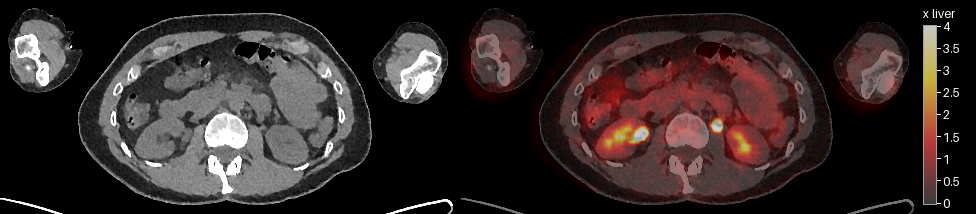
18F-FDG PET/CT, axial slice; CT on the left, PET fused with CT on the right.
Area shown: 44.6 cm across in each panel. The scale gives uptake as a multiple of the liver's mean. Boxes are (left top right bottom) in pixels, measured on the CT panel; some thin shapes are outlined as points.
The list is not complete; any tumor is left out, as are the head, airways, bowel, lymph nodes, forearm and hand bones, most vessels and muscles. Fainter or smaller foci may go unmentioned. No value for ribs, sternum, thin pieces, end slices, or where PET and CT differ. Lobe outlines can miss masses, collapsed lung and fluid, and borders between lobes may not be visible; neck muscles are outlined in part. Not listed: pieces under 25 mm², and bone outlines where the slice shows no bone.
Abdomen.
Left kidney (266 126 308 163): mean uptake 1.5 times the liver's. Right kidney, (135 120 183 157), mean uptake 1.7 times the liver's. The aorta is at (229 98 243 110). Inferior vena cava, (195 100 217 116), mean uptake 0.7 times the liver's. The left deep back muscles are at (234 166 291 194), mean uptake 0.2 times the liver's. Right deep back muscles, (152 166 219 194), mean uptake 0.3 times the liver's. The left psoas is at (249 126 262 154). The right psoas is at (188 126 202 154), mean uptake 0.4 times the liver's. Left humerus (401 49 440 97): mean uptake 0.2 times the liver's. Right humerus (15 34 48 85): mean uptake 0.3 times the liver's. The vertebrae (parts of two levels) are at (205 113 247 148) and (208 155 216 172) and (234 156 241 172) and (212 161 231 192) and (226 163 235 174), mean uptake 0.7 times the liver's. The right ribs are at (128 69 134 78) and (114 82 122 94) and (111 112 116 125) and (122 142 130 155) and (145 161 161 166). The left ribs are at (323 69 330 77) and (334 81 341 92) and (339 109 344 121) and (325 141 332 155) and (294 163 308 169).
On PET there is increased uptake at (273 133 289 152), in or next to the left kidney (peak uptake 3.6 times the liver's mean). Increased uptake in or close to the right kidney lies at (143 125 187 147); peak above 4 times the liver's mean, the top of the scale.
There is increased uptake at (249 119 261 131) (peak above 4 times the liver's mean, the top of the scale).